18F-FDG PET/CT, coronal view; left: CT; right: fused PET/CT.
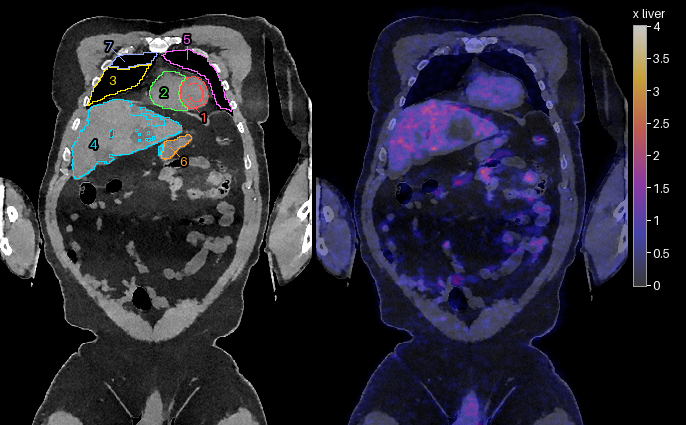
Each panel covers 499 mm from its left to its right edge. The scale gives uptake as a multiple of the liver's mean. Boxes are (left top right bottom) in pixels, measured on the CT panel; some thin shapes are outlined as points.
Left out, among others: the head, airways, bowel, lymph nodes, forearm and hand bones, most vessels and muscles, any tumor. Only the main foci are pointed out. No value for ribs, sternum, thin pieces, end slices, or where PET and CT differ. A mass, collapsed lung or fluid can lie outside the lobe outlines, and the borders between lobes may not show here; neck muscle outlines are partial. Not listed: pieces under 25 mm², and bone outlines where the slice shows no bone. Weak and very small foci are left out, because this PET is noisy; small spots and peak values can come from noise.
The plane lies in the front part of the trunk.
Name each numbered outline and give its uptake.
1: myocardium, mean uptake 0.7 times the liver's
2: right ventricle, mean uptake 0.8 times the liver's
3: right middle lobe, mean uptake 0.2 times the liver's
4: liver, here 1.0 times the whole liver's mean
5: left upper lobe, mean uptake 0.2 times the liver's
6: stomach, mean uptake 0.5 times the liver's
7: right upper lobe, mean uptake 0.2 times the liver's
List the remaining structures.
Left ventricle: (188 84 201 100)
Sternum: (149 37 167 53)
Right ribs: (101 60 111 69) and (92 77 99 85) and (83 97 88 105) and (72 119 79 129) and (63 147 69 160)
Left ribs: (196 49 206 56) and (212 64 218 71) and (222 81 228 89) and (230 101 235 108) and (237 122 242 131) and (244 156 249 168)